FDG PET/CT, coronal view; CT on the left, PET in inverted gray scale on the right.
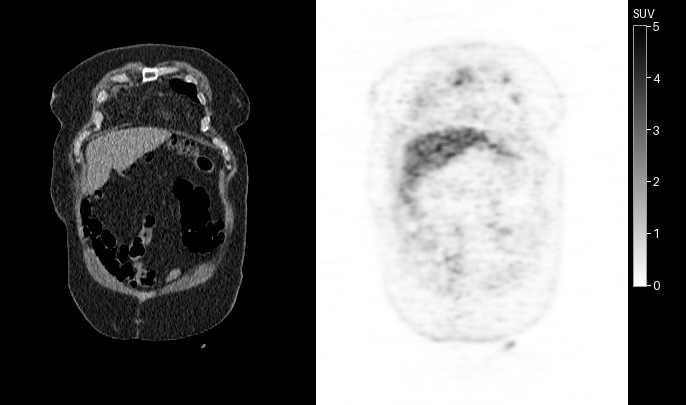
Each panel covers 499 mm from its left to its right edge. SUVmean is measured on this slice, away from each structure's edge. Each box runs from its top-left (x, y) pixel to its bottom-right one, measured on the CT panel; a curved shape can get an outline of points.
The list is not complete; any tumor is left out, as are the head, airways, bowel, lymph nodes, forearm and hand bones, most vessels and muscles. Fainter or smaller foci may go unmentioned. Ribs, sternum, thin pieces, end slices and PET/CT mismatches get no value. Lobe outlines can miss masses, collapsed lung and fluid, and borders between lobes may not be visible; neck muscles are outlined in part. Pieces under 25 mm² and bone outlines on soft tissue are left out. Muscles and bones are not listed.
The plane lies in the front part of the trunk.
[{"structure": "liver", "location": "(82, 127) to (170, 192)", "uptake": "SUVmean 2.6"}, {"structure": "left upper lobe", "location": "(171, 81) to (196, 100)"}, {"structure": "stomach", "location": "(195, 157) to (213, 171)", "uptake": "SUVmean 0.5"}]